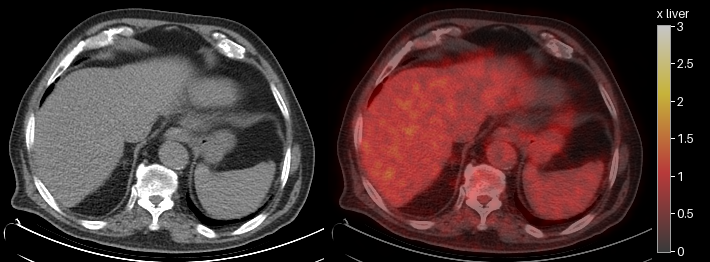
FDG PET/CT, transverse slice; CT on the left, PET fused with CT on the right.
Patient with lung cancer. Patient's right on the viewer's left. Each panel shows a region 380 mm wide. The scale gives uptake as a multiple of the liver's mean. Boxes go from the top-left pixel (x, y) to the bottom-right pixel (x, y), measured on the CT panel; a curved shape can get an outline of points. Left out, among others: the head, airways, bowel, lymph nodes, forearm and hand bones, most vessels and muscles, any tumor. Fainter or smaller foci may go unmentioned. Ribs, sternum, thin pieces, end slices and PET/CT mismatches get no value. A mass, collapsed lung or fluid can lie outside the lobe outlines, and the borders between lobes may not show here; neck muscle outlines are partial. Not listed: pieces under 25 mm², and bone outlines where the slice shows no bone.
Lower chest and upper abdomen.
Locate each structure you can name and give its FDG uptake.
[{"structure": "liver", "location": "(35, 61) to (184, 206)", "uptake": "mean uptake on this slice 1.0 times the whole liver's mean"}, {"structure": "left lower lobe", "location": "outline (188, 198) (208, 218) (221, 221) (238, 221) (221, 225) (203, 223) (189, 207) and (241, 213) to (253, 220)"}, {"structure": "right lower lobe", "location": "(42, 85) to (52, 100)"}, {"structure": "spleen", "location": "(194, 162) to (275, 217)", "uptake": "mean uptake 0.8 times the liver's"}, {"structure": "stomach", "location": "(190, 131) to (234, 162)", "uptake": "mean uptake 0.9 times the liver's"}, {"structure": "right ventricle", "location": "(189, 79) to (238, 106)"}, {"structure": "aorta", "location": "(158, 142) to (188, 169)", "uptake": "mean uptake 0.8 times the liver's"}, {"structure": "inferior vena cava", "location": "(124, 113) to (156, 142)", "uptake": "mean uptake 0.8 times the liver's"}, {"structure": "left deep back muscles", "location": "(160, 213) to (193, 240)", "uptake": "mean uptake 0.5 times the liver's"}, {"structure": "right deep back muscles", "location": "(111, 211) to (150, 233)", "uptake": "mean uptake 0.5 times the liver's"}, {"structure": "vertebrae (parts of two levels)", "location": "(136, 165) to (175, 205) and outline (140, 204) (146, 204) (155, 209) (165, 205) (171, 206) (158, 215) (156, 227) (151, 228) (150, 226) (153, 222) (152, 214)", "uptake": "mean uptake 0.7 times the liver's"}, {"structure": "right ribs", "location": "(48, 60) to (66, 84) and (26, 116) to (33, 148) and (36, 181) to (59, 211) and (127, 188) to (137, 208) and (83, 221) to (105, 228)"}, {"structure": "left ribs", "location": "(272, 86) to (288, 117) and (281, 150) to (289, 186) and outline (260, 215) (264, 216) (264, 218) (256, 226) (239, 234) (232, 234) and (197, 225) to (214, 237)"}]